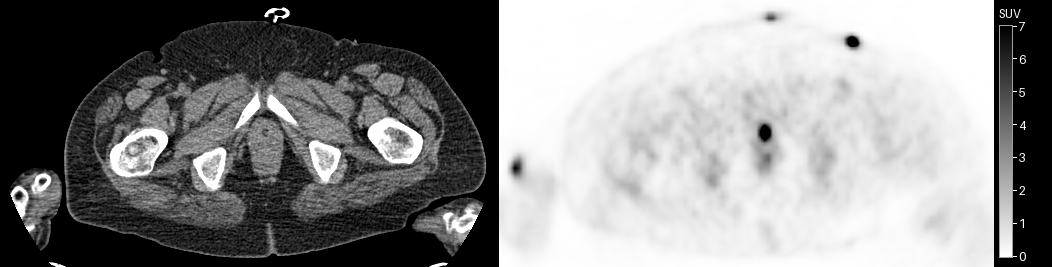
[18F]FDG PET/CT, axial view; left: CT; right: PET, darker meaning more uptake.
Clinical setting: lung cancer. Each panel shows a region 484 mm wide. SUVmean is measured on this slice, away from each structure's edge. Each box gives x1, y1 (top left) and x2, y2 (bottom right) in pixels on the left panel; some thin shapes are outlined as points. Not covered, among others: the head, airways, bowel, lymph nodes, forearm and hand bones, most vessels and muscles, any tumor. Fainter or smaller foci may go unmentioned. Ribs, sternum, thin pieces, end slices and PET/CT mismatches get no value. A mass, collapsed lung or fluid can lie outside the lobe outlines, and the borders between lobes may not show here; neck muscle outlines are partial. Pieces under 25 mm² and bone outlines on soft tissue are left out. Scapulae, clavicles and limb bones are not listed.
Pelvis.
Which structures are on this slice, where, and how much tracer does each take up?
Outlined structures:
Left gluteus maximus: x1=294 y1=168 x2=423 y2=220; SUVmean 0.6
Right gluteus maximus: x1=117 y1=179 x2=243 y2=226; SUVmean 0.8
Left iliopsoas: x1=364 y1=96 x2=384 y2=120; SUVmean 1.1
Right iliopsoas: x1=142 y1=101 x2=169 y2=126; SUVmean 0.8
Left hip bone: x1=309 y1=141 x2=340 y2=182 and outline 271,94 287,109 296,121 297,128 281,119 269,108 268,97; SUVmean 1.8
Right hip bone: x1=194 y1=149 x2=225 y2=189 and outline 255,95 259,100 259,106 239,128 235,129 243,109; SUVmean 1.9
There is a focus of increased uptake at the level of the pelvis, 24 cm right of the midline (peak above SUV 7, the top of the scale), at x1=13 y1=161 x2=21 y2=174.
There is also increased uptake at x1=346 y1=36 x2=360 y2=47 (peak above SUV 7, the top of the scale), outside the named organs. Uptake is also increased at x1=259 y1=123 x2=272 y2=142 (peak above SUV 7, the top of the scale).